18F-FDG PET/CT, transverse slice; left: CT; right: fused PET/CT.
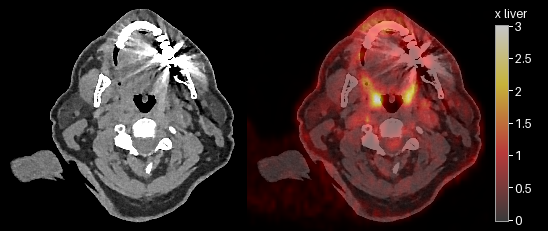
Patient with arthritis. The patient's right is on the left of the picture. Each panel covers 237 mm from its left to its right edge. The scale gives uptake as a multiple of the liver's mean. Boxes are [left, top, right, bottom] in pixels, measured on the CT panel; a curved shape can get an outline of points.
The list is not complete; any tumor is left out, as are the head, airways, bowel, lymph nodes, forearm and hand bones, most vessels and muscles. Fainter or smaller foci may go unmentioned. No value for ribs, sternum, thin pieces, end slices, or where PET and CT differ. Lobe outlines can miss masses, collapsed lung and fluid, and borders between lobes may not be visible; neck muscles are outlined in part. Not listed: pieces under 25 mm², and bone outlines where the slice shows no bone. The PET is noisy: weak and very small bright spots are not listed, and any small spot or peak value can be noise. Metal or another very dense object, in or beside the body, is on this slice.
Level of the upper cervical spine.
Structures:
Cervical vertebrae (parts of two levels): [134, 118, 154, 129] and [114, 126, 120, 132] and [152, 129, 159, 137] and [132, 130, 139, 137] and [114, 136, 131, 151] and [160, 138, 171, 149] and [123, 144, 133, 149]
There is a focus of increased uptake at the level of the upper neck, right of the midline, in front of the spine (peak over 3 x liver, where the scale ends), at [115, 76, 136, 107]. Focal uptake at the level of the upper neck, left of the midline, in front of the spine, at [154, 82, 170, 104]: peak uptake 2.6 times the liver's mean.